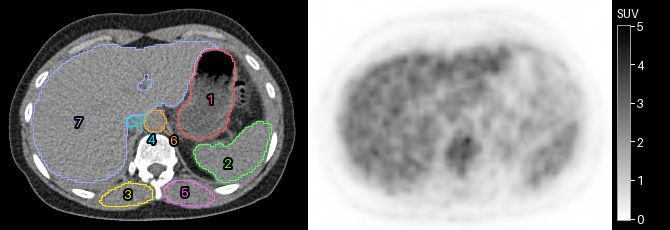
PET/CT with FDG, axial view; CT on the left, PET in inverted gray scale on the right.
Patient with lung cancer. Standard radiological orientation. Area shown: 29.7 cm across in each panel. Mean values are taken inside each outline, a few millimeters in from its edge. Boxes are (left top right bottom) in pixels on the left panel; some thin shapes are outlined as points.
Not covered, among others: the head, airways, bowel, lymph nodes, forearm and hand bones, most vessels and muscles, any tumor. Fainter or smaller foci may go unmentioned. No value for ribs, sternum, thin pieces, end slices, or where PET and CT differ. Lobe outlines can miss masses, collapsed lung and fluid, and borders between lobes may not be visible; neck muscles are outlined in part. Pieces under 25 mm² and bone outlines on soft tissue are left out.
Abdomen.
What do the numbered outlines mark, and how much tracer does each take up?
1: stomach, SUVmean 1.2, below the liver
2: spleen, SUVmean 1.9, below the liver
3: right deep back muscles, SUVmean 0.8
4: inferior vena cava
5: left deep back muscles, SUVmean 0.6
6: aorta, SUVmean 1.7, below the liver
7: liver, SUVmean 2.4
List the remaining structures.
Vertebrae (parts of two levels): (135 135 177 177) and (151 176 169 197); SUVmean 2.9
Right ribs: (36 72 47 86) and (25 103 30 120) and (33 155 47 177) and (129 163 134 172) and (71 189 92 197)
Left ribs: (245 55 258 68) and (267 83 274 95) and (267 132 277 160) and (218 184 238 192)